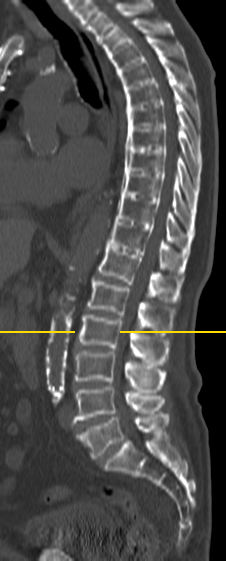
Sagittal CT along the spine; the yellow line, broken over the vertebra, marks the level of the next picture.
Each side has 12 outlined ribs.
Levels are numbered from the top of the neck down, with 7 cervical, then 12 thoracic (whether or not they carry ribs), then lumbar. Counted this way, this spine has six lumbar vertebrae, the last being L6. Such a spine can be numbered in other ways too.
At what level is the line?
The slice is at L3.
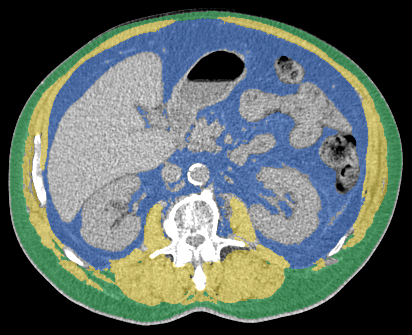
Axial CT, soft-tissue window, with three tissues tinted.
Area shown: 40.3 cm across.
Cross-sectional areas at the third lumbar vertebra:
Yellow: skeletal muscle, 158 cm²
Green: subcutaneous fat, 142 cm²
Blue: visceral fat, 254 cm²